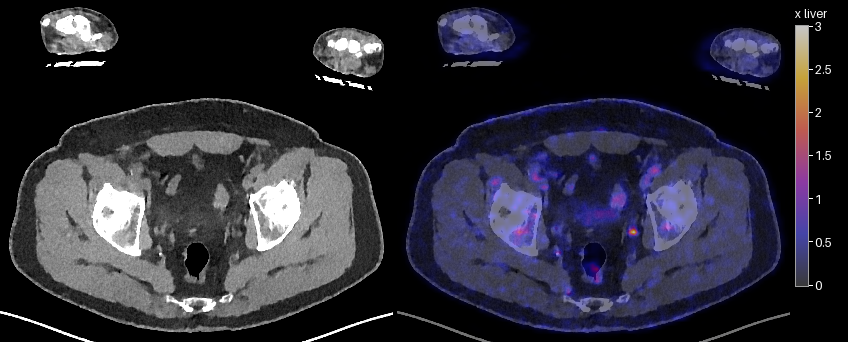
PET/CT with FDG, axial view; left: CT; right: fused PET/CT.
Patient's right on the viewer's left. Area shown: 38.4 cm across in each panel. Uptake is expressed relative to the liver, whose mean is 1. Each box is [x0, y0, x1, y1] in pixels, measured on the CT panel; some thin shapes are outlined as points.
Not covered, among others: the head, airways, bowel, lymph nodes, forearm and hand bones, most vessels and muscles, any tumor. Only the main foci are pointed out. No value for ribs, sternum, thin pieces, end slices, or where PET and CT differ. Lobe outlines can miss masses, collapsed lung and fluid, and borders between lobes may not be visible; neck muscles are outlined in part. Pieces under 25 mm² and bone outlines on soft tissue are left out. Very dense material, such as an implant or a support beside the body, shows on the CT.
Pelvis.
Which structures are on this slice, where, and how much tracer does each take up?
[{"structure": "left external iliac or femoral artery", "location": "[251, 165, 262, 175]"}, {"structure": "right external iliac or femoral artery", "location": "[131, 166, 141, 178]"}, {"structure": "left external iliac or femoral vein", "location": "[242, 174, 253, 188]"}, {"structure": "right external iliac or femoral vein", "location": "[139, 177, 150, 190]"}, {"structure": "left gluteus maximus", "location": "outline 348,240 352,256 338,275 250,312 234,309 233,303 256,283 280,271 319,262", "uptake": "mean uptake 0.2 times the liver's"}, {"structure": "right gluteus maximus", "location": "outline 43,239 74,262 102,268 139,283 169,306 169,312 162,315 146,312 60,281 46,269 40,258", "uptake": "mean uptake 0.2 times the liver's"}, {"structure": "left gluteus medius", "location": "[283, 171, 349, 262]", "uptake": "mean uptake 0.2 times the liver's"}, {"structure": "right gluteus medius", "location": "[36, 177, 87, 258]", "uptake": "mean uptake 0.3 times the liver's"}, {"structure": "left gluteus minimus", "location": "outline 316,174 318,208 315,218 298,239 285,244 302,215 310,179", "uptake": "mean uptake 0.3 times the liver's"}, {"structure": "right gluteus minimus", "location": "outline 77,188 81,191 93,228 108,243 108,247 89,239 71,215 69,209", "uptake": "mean uptake 0.2 times the liver's"}, {"structure": "left iliopsoas", "location": "[257, 153, 304, 185]", "uptake": "mean uptake 0.2 times the liver's"}, {"structure": "right iliopsoas", "location": "[89, 159, 138, 192]", "uptake": "mean uptake 0.1 times the liver's"}, {"structure": "left ilium and acetabulum", "location": "[249, 181, 300, 250]", "uptake": "mean uptake 0.4 times the liver's"}, {"structure": "right ilium and acetabulum", "location": "[92, 184, 145, 255]", "uptake": "mean uptake 0.5 times the liver's"}, {"structure": "sacrum", "location": "[168, 296, 216, 312] and [218, 294, 231, 301]"}]